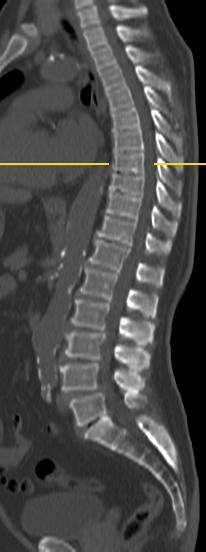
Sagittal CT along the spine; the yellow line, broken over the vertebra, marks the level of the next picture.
Level: T8.
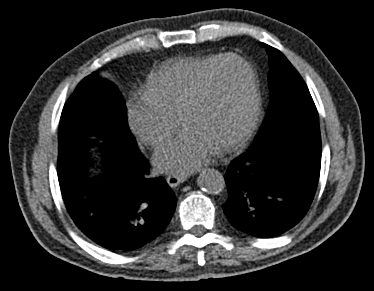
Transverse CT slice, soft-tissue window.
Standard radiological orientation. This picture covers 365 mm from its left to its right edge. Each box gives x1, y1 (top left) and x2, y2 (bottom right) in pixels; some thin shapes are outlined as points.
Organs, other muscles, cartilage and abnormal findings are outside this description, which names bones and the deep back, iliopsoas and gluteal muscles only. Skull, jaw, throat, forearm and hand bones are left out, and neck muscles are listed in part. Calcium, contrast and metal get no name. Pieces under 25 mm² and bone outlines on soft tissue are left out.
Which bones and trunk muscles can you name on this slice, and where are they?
Part of T7 at x1=198 y1=250 x2=205 y2=265. T8 vertebra: x1=179 y1=195 x2=214 y2=228 and x1=167 y1=234 x2=232 y2=253. Left 5th rib at x1=259 y1=32 x2=282 y2=49. Left 6th rib: x1=307 y1=78 x2=325 y2=116. The left 7th rib is at x1=318 y1=147 x2=329 y2=199. Left 8th rib at x1=253 y1=237 x2=289 y2=246. Right 5th rib at x1=92 y1=60 x2=100 y2=68. Right 6th rib at x1=52 y1=87 x2=66 y2=131. Right 7th rib: x1=50 y1=166 x2=61 y2=211. The right 8th rib is at outline 73,235 98,249 137,259 128,262 106,262 82,248. The sternum is at x1=158 y1=29 x2=195 y2=46. The left deep back muscles are at x1=206 y1=246 x2=251 y2=262. The right deep back muscles are at x1=150 y1=247 x2=195 y2=265.